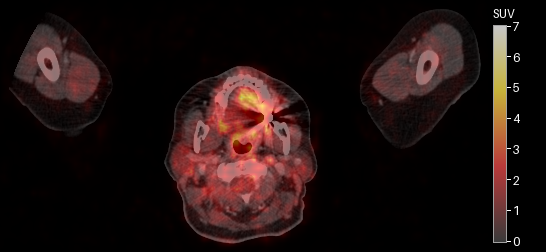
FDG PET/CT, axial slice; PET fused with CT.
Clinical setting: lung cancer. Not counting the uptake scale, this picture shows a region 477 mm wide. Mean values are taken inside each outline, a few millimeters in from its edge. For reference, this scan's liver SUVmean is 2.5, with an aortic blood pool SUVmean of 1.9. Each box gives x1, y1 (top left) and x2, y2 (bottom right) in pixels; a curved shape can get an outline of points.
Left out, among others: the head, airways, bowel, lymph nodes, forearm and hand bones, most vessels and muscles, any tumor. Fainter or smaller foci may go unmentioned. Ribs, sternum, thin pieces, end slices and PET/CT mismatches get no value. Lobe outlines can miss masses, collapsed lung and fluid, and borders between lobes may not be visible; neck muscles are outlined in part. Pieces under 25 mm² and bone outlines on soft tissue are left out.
Level of the upper cervical spine.
Structures:
Left humerus: x1=416 y1=49 x2=437 y2=85; SUVmean 0.8
Right humerus: x1=37 y1=47 x2=59 y2=82; SUVmean 0.8
Cervical vertebra: x1=226 y1=160 x2=261 y2=179 and x1=242 y1=194 x2=249 y2=202
Focal uptake at the level of the upper neck, over 4 cm in front of the spine, near the midline, at x1=238 y1=91 x2=265 y2=111: peak SUV 5.7 in this picture. Focal uptake at the level of the upper neck, near the midline, in front of the spine, at x1=251 y1=131 x2=256 y2=137: peak SUV 4.2 in this picture. Focal uptake at the level of the upper neck, near the midline, in front of the spine, at x1=232 y1=133 x2=241 y2=143: peak SUV 4.2 in this picture.